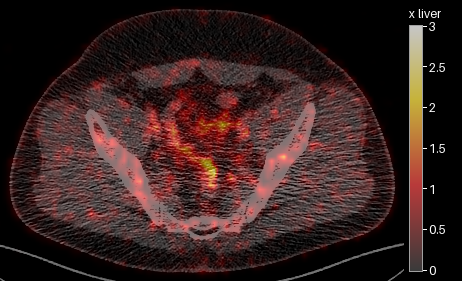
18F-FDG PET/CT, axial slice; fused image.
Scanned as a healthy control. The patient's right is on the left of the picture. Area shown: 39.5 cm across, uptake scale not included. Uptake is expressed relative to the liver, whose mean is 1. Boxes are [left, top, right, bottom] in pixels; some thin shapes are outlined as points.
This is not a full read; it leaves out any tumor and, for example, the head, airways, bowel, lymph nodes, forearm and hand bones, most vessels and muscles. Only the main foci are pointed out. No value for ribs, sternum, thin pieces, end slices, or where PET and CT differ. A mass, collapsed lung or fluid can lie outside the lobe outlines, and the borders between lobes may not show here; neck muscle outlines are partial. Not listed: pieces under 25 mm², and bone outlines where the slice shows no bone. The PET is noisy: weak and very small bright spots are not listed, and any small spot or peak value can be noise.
Pelvis.
[{"structure": "left iliac artery", "location": "[241, 109, 251, 120]"}, {"structure": "right iliac artery", "location": "[144, 107, 156, 120]"}, {"structure": "left iliac vein", "location": "[237, 120, 248, 140]"}, {"structure": "right iliac vein", "location": "[151, 121, 160, 137]"}, {"structure": "left gluteus maximus", "location": "outline 361,174 367,177 370,191 364,202 353,210 294,226 253,245 243,242 243,234 249,227 270,217 281,207 320,197", "uptake": "mean uptake 0.2 times the liver's"}, {"structure": "right gluteus maximus", "location": "[38, 186, 167, 246]", "uptake": "mean uptake 0.2 times the liver's"}, {"structure": "left gluteus medius", "location": "[291, 98, 362, 193]", "uptake": "mean uptake 0.2 times the liver's"}, {"structure": "right gluteus medius", "location": "[38, 115, 123, 200]", "uptake": "mean uptake 0.2 times the liver's"}, {"structure": "left gluteus minimus", "location": "[300, 103, 334, 166]", "uptake": "mean uptake 0.3 times the liver's"}, {"structure": "right gluteus minimus", "location": "outline 67,110 79,112 91,145 114,170 114,179 91,168 77,153 67,126", "uptake": "mean uptake 0.2 times the liver's"}, {"structure": "left iliopsoas", "location": "[249, 83, 311, 148]", "uptake": "mean uptake 0.3 times the liver's"}, {"structure": "right iliopsoas", "location": "[84, 90, 150, 151]", "uptake": "mean uptake 0.2 times the liver's"}, {"structure": "left ilium", "location": "outline 308,103 313,103 314,116 304,151 290,164 262,208 248,222 249,198 260,179 266,155 291,131", "uptake": "mean uptake 0.5 times the liver's"}, {"structure": "right ilium", "location": "outline 89,109 102,118 110,133 139,161 151,194 159,204 154,219 124,185 117,170 95,148 86,119", "uptake": "mean uptake 0.6 times the liver's"}, {"structure": "sacrum", "location": "[158, 201, 247, 239]", "uptake": "mean uptake 0.5 times the liver's"}]
There is also increased uptake at [204, 161, 214, 174] (peak uptake 2.4 times the liver's mean), outside the named organs.